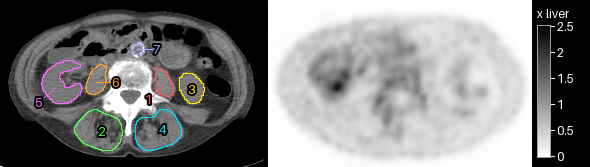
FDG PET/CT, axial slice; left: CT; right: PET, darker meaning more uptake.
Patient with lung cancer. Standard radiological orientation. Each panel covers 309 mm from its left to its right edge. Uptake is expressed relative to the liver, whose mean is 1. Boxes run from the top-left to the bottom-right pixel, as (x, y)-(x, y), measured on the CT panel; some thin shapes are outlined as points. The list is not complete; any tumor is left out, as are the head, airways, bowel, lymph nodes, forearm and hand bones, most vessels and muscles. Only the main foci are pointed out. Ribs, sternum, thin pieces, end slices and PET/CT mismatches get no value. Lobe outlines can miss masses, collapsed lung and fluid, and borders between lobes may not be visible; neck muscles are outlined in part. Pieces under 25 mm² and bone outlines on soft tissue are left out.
The slice passes through the abdomen.
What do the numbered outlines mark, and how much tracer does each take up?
1: left psoas muscle, about 0.5 x liver
2: right paraspinal muscles, about 0.5 x liver
3: left kidney
4: left paraspinal muscles, about 0.4 x liver
5: right kidney
6: right psoas muscle, about 0.6 x liver
7: aorta
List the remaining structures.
Vertebra: (102, 61)-(166, 135); about 1.1 x liver
Increased uptake in or close to the right kidney lies at (66, 83)-(72, 90); up to 2.3 x liver.